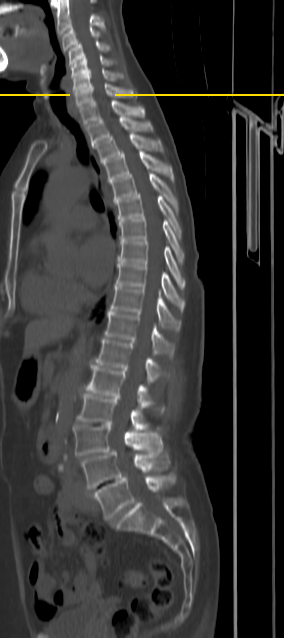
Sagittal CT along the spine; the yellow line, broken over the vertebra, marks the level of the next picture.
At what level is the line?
Level: C7.
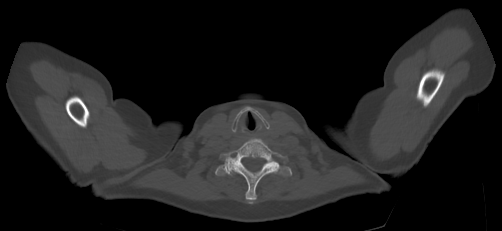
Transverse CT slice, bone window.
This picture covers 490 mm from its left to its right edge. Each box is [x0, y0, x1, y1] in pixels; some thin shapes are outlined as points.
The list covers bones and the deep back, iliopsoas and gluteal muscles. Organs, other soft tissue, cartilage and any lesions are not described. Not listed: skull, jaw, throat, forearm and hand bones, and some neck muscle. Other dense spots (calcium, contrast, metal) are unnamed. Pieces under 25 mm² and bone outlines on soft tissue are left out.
Labeled structures:
C7 vertebra: outline 250,140 260,140 274,153 282,156 286,156 288,158 288,160 284,163 280,160 275,153 273,153 271,155 271,158 278,163 278,168 275,171 266,173 260,178 254,189 255,198 253,200 249,200 246,198 248,184 245,177 235,170 232,169 228,171 225,166 224,161 219,158 220,154 227,154 228,153 230,153 229,155 232,158 235,157 237,154 236,150
Part of T1: [216, 166, 228, 174] and [282, 167, 290, 175]
Left humerus: [417, 67, 444, 105]
Right humerus: [65, 96, 89, 127]
Left deep back muscles (part): [259, 177, 286, 198]
Right deep back muscles (part): [217, 177, 243, 197]